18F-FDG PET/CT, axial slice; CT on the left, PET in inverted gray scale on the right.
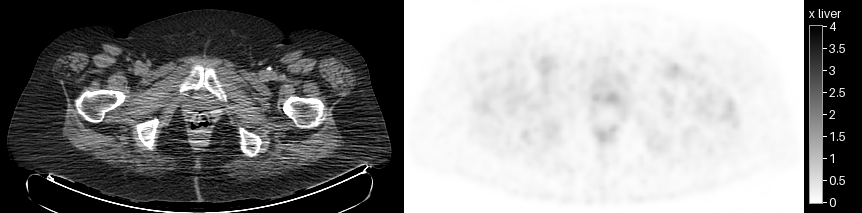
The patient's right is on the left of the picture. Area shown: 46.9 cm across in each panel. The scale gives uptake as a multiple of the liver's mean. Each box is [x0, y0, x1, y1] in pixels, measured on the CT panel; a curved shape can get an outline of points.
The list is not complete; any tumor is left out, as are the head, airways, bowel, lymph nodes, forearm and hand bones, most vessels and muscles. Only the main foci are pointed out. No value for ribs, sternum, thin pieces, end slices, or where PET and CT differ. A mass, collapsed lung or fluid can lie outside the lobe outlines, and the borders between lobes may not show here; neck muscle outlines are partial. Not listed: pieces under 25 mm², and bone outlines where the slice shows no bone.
Pelvic level.
| Structure | Location | Uptake |
|---|---|---|
| left gluteus maximus | [228, 129, 336, 179] | about 0.2 x liver |
| right gluteus maximus | [67, 123, 174, 174] | about 0.2 x liver |
| left iliopsoas muscle | [281, 84, 294, 97] | - |
| right iliopsoas muscle | [109, 72, 124, 87] | - |
| left ischium | [239, 128, 261, 156] | about 0.4 x liver |
| left pubis | [204, 64, 226, 101] | about 0.5 x liver |
| right ischium | [137, 119, 158, 149] | about 0.5 x liver |
| right pubis | [180, 62, 203, 93] | about 0.5 x liver |
| left femur | [283, 97, 325, 127] | about 0.4 x liver |
| right femur | [76, 90, 125, 122] | about 0.4 x liver |